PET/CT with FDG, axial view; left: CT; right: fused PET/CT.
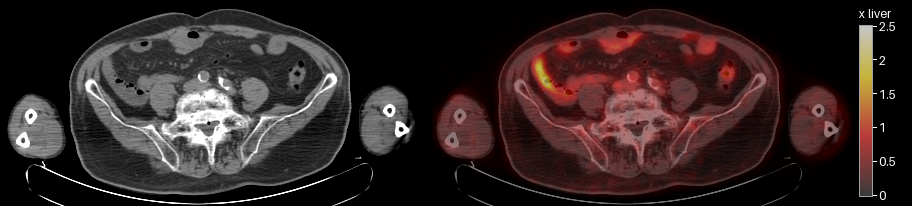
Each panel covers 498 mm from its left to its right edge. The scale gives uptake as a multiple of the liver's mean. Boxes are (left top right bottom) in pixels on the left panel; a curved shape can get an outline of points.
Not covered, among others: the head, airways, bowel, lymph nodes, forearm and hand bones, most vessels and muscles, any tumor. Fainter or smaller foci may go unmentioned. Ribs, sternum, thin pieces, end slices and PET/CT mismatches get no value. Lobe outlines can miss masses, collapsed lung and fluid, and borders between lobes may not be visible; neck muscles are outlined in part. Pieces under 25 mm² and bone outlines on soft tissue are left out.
The slice passes through the pelvis.
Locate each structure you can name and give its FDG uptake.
Left iliac artery at (217 78 234 93). Right common iliac artery: (198 71 209 82). Left iliac vein: (198 83 210 88). The right iliac vein is at (184 81 197 91). Left deep back muscles (217 146 240 172): mean uptake 0.2 times the liver's. Right deep back muscles (180 148 207 176): mean uptake 0.3 times the liver's. The right gluteus maximus is at (150 162 162 170). The left gluteus medius is at outline 326,91 330,92 330,96 319,114 274,147 266,149 262,146 270,131 280,123 305,112, mean uptake 0.3 times the liver's. The right gluteus medius is at outline 90,97 99,102 116,123 148,139 155,146 157,155 153,156 122,144 96,114, mean uptake 0.3 times the liver's. Left psoas (240 79 266 108): mean uptake 0.3 times the liver's. Left iliopsoas at (265 106 294 114). Right psoas, (150 83 174 113), mean uptake 0.4 times the liver's. Right iliacus at (108 99 147 123). Left ilium outline 330,73 336,78 334,85 322,92 306,109 273,124 261,137 256,151 243,164 241,146 261,117 284,116 302,109: mean uptake 0.4 times the liver's. Right ilium, outline 89,79 95,82 104,100 122,120 136,127 151,125 154,128 177,154 176,170 162,159 159,149 145,133 118,121 106,105 87,91 86,83, mean uptake 0.4 times the liver's. Sacrum: (161 114 185 138) and (236 115 249 127). The vertebrae (parts of two levels) are at (180 90 229 109) and outline 236,116 239,118 236,128 220,133 218,144 213,150 213,162 210,162 209,152 204,144 193,142 193,135 190,133 179,133 182,121 189,122 190,127 198,129 208,138 214,128 216,131 220,121.
Further areas of uptake in the abdomen or pelvis: (114 78 118 85); peak uptake 2.1 times the liver's mean.